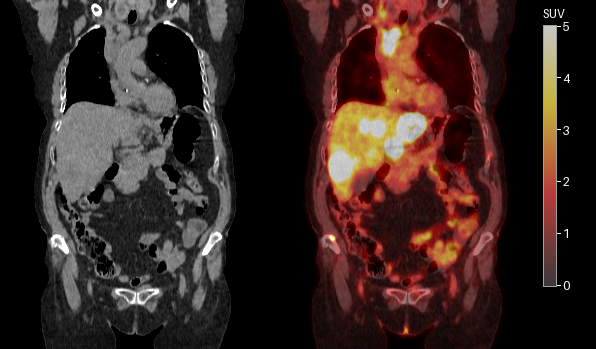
PET/CT with FDG, coronal slice; left: CT; right: fused PET/CT.
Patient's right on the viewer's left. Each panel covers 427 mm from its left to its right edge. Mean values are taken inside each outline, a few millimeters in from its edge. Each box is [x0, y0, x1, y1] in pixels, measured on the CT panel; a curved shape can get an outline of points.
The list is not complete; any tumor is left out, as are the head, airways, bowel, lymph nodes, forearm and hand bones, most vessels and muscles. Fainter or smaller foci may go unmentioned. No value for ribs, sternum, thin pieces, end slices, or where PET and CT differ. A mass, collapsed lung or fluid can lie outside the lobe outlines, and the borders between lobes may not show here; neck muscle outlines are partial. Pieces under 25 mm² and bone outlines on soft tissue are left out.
The plane lies in the middle of the trunk.
[{"structure": "urinary bladder", "location": "[138, 286, 148, 290]"}, {"structure": "gallbladder", "location": "[84, 184, 93, 192]"}, {"structure": "liver", "location": "[56, 102, 126, 201]", "uptake": "SUVmean about 3.0"}, {"structure": "left lower lobe", "location": "[188, 89, 201, 108]"}, {"structure": "right lower lobe", "location": "[65, 96, 112, 108]"}, {"structure": "right middle lobe", "location": "[66, 74, 111, 99]", "uptake": "SUVmean about 0.6, well below the liver"}, {"structure": "left upper lobe", "location": "[146, 25, 201, 106]", "uptake": "SUVmean about 0.6, well below the liver"}, {"structure": "right upper lobe", "location": "[66, 28, 107, 74]", "uptake": "SUVmean about 0.5, well below the liver"}, {"structure": "pancreas", "location": "[115, 147, 164, 190]", "uptake": "SUVmean about 2.1, below the liver"}, {"structure": "stomach", "location": "[151, 114, 177, 148]", "uptake": "SUVmean about 1.3; within 1 cm of its outline or inside it: peak over SUV 5, where the scale ends"}, {"structure": "left thyroid lobe", "location": "[136, 0, 148, 18]", "uptake": "SUVmean about 1.4, below the liver"}, {"structure": "right thyroid lobe", "location": "[115, 0, 128, 20]", "uptake": "SUVmean about 1.2, well below the liver"}, {"structure": "myocardium", "location": "outline 154,82 162,82 171,89 175,104 169,111 152,113 144,108 141,100 152,109 164,109 169,104 169,96 164,88 148,87 149,84", "uptake": "SUVmean about 1.4, below the liver"}, {"structure": "right atrium", "location": "[109, 81, 136, 106]", "uptake": "SUVmean about 2.7, similar to the liver"}, {"structure": "left ventricle", "location": "[139, 88, 168, 108]", "uptake": "SUVmean about 2.3, below the liver"}, {"structure": "aorta", "location": "[114, 37, 145, 88]", "uptake": "SUVmean about 2.4, below the liver"}, {"structure": "left external iliac or femoral artery", "location": "[180, 275, 185, 294]"}, {"structure": "right femoral artery", "location": "[88, 282, 90, 292]"}, {"structure": "inferior vena cava", "location": "[121, 107, 128, 113]"}, {"structure": "portal and splenic vein", "location": "[113, 142, 118, 145]"}, {"structure": "pulmonary artery", "location": "[129, 60, 145, 74]", "uptake": "SUVmean about 2.5, below the liver"}, {"structure": "left gluteus minimus", "location": "[212, 247, 214, 252]"}, {"structure": "left iliopsoas", "location": "[192, 249, 201, 280]", "uptake": "SUVmean about 0.9"}, {"structure": "right iliopsoas", "location": "[72, 256, 76, 276]"}, {"structure": "left pubic bone", "location": "[137, 289, 157, 304]", "uptake": "SUVmean about 1.2"}, {"structure": "left ilium", "location": "[203, 231, 220, 255]", "uptake": "SUVmean about 1.0"}, {"structure": "right pubic bone", "location": "[115, 289, 134, 304]", "uptake": "SUVmean about 1.2"}, {"structure": "right ilium", "location": "[51, 235, 67, 253]", "uptake": "SUVmean about 1.0"}, {"structure": "left clavicle", "location": "[167, 0, 175, 8]"}, {"structure": "right clavicle", "location": "[91, 5, 100, 17]"}, {"structure": "right ribs", "location": "[88, 25, 98, 31] and [60, 81, 64, 87] and [60, 89, 64, 101] and [60, 102, 64, 113] and [55, 121, 59, 131]"}, {"structure": "left ribs", "location": "[163, 21, 175, 27] and [186, 33, 192, 41] and [198, 49, 201, 59] and [200, 63, 203, 71] and [202, 75, 206, 85] and [204, 84, 208, 95] and [204, 102, 209, 111] and [211, 125, 215, 138] and [215, 158, 218, 164]"}]
A focus of increased uptake lies in the chest, right of the midline, next to the aorta, at [111, 28, 128, 53]; peak over SUV 5, where the scale ends.
There is increased uptake at [113, 114, 146, 159], [58, 151, 85, 181] and [88, 119, 113, 136] (highest among them: peak over SUV 5, where the scale ends).